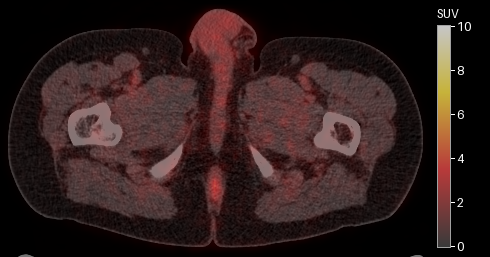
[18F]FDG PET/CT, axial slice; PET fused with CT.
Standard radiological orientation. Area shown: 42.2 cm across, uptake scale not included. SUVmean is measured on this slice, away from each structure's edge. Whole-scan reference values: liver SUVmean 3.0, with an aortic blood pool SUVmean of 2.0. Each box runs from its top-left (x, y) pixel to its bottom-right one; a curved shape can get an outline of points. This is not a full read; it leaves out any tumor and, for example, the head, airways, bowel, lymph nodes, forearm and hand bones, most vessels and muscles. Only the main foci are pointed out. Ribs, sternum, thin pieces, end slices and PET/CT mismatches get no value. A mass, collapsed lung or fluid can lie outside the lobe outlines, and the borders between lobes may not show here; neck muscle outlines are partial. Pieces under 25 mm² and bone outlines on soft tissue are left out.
Pelvic level.
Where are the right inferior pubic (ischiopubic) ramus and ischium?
At (150, 145) to (181, 177).
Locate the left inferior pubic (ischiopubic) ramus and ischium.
At (250, 146) to (274, 176).
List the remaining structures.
Right femur: (68, 103) to (121, 145); SUVmean about 0.8
Left gluteus maximus: (259, 166) to (363, 221); SUVmean about 0.7
Left femur: (314, 112) to (360, 154); SUVmean about 0.9
Right gluteus maximus: (62, 160) to (172, 216); SUVmean about 0.7